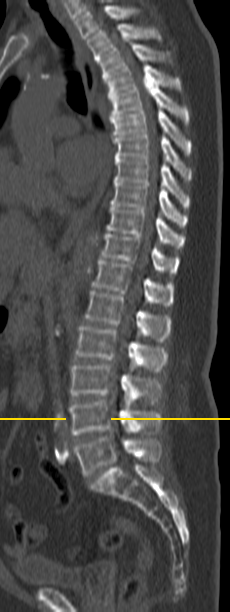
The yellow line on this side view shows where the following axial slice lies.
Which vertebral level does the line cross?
The line runs through the body of L4.
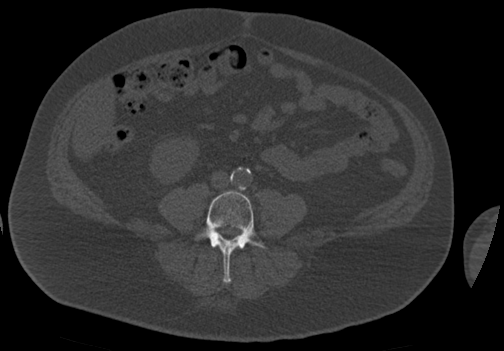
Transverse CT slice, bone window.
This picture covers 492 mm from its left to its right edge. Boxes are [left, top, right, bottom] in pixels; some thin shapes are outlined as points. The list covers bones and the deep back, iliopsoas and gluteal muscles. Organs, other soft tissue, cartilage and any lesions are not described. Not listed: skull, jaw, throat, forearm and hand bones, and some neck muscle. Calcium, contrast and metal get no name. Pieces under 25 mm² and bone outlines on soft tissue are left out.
| Structure | Location |
|---|---|
| L4 | outline 229,191 240,192 249,200 252,231 263,247 249,242 243,247 236,245 229,254 229,281 226,282 220,246 212,245 208,236 199,239 196,236 209,227 207,212 212,200 |
| left paraspinal muscles | [233, 251, 300, 296] |
| right paraspinal muscles | [158, 245, 220, 293] |
| left psoas muscle | [258, 189, 303, 235] |
| right psoas muscle | [161, 183, 208, 228] |